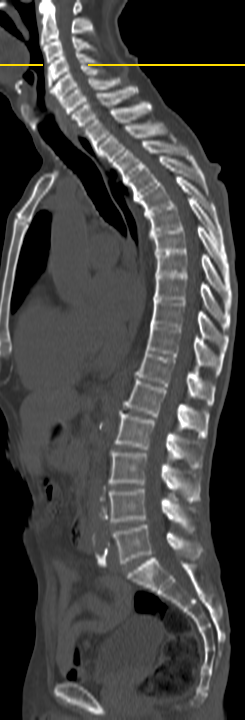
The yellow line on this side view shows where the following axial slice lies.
The line runs through the body of C4.
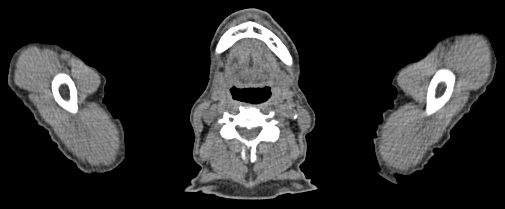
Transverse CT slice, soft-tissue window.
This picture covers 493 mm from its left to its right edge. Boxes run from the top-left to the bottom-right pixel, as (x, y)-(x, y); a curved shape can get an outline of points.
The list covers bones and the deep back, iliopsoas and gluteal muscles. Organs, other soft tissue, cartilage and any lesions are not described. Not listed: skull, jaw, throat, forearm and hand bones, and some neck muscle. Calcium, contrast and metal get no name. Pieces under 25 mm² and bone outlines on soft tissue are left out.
[{"structure": "C4 vertebra", "location": "outline (242, 108) (257, 110) (263, 115) (271, 113) (264, 120) (274, 121) (278, 130) (275, 139) (256, 143) (253, 160) (250, 159) (252, 142) (262, 131) (260, 124) (247, 127) (236, 123) (234, 129) (238, 137) (227, 138) (221, 134) (226, 124) (220, 120) (224, 114) (235, 116)"}, {"structure": "left humerus", "location": "(426, 69)-(454, 114)"}, {"structure": "right humerus", "location": "(52, 73)-(77, 113)"}]